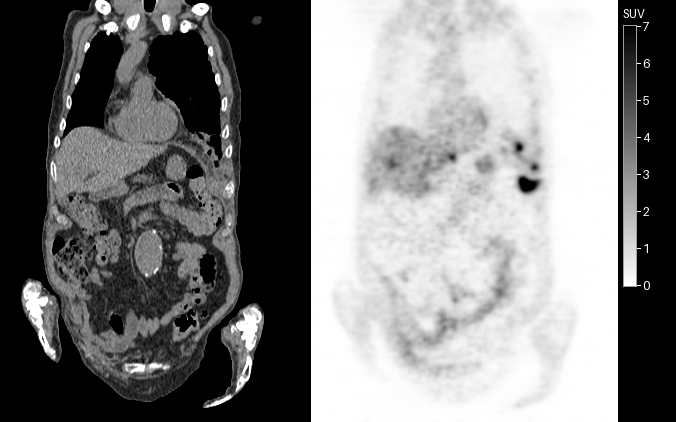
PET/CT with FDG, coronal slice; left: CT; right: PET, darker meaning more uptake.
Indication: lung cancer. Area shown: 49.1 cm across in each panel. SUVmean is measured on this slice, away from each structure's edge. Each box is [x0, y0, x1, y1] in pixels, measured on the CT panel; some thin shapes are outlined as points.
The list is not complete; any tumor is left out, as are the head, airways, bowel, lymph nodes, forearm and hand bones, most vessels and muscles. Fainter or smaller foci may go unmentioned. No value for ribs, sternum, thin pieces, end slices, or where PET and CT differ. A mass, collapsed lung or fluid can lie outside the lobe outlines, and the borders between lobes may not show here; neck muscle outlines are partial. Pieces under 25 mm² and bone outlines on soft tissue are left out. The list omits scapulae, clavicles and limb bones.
The plane lies in the front part of the trunk.
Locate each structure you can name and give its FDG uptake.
Outlined structures:
- Gallbladder: [58, 197, 66, 205]
- Liver: [56, 126, 164, 198]; SUVmean 2.4 outside the foci
- Left lower lobe: [209, 135, 221, 155]
- Right middle lobe: [63, 94, 109, 132]; SUVmean 0.6, well below the liver
- Left upper lobe: [147, 32, 219, 134]; SUVmean 0.5, well below the liver
- Right upper lobe: [73, 34, 122, 95]; SUVmean 0.5, well below the liver
- Pancreas: [131, 174, 155, 183]
- Stomach: [90, 180, 128, 200] and [165, 156, 186, 179]; SUVmean 2.5, similar to the liver
- Myocardium: [140, 99, 178, 140]; SUVmean 1.6, below the liver
- Left ventricle: [148, 107, 172, 136]; SUVmean 2.0, below the liver
- Right ventricle: [114, 88, 151, 142]; SUVmean 1.7, below the liver
- Aorta: [136, 231, 161, 273] and [117, 43, 145, 82]; SUVmean 0.7, well below the liver
- Pulmonary artery: [134, 75, 152, 93]; SUVmean 1.5, below the liver
- Left hip bone: [149, 364, 160, 368]
- Right hip bone: [125, 364, 144, 372]
- Right ribs: [99, 23, 116, 35] and [84, 43, 89, 52] and [75, 75, 79, 83] and [67, 96, 70, 108] and [60, 120, 64, 128] and [54, 137, 59, 145] and [51, 161, 55, 179]
- Left ribs: [180, 21, 197, 33] and [208, 47, 211, 55] and [215, 75, 219, 85] and [222, 98, 225, 110] and [223, 126, 227, 136] and [225, 144, 231, 157] and [225, 182, 233, 192]
A focus of increased uptake lies in the lower chest or upper abdomen, left of the midline, at [204, 143, 211, 151]; peak above SUV 7, the top of the scale. Focal uptake in the liver, at [137, 154, 143, 160]: peak SUV 6.0 in this picture. Focal uptake in the liver, at [78, 159, 84, 168]: peak SUV 4.8 in this picture.
There is increased uptake outside the named organs at [220, 163, 226, 170] (peak SUV 5.9 in this picture). Uptake is also increased at [207, 176, 227, 192] (peak above SUV 7, the top of the scale).